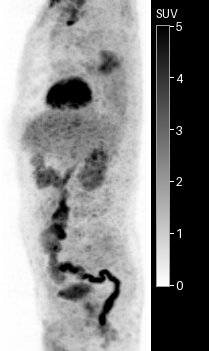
MIP of an FDG PET scan, lateral view, front of the body on the left, shoulders to thighs, in inverted gray scale.
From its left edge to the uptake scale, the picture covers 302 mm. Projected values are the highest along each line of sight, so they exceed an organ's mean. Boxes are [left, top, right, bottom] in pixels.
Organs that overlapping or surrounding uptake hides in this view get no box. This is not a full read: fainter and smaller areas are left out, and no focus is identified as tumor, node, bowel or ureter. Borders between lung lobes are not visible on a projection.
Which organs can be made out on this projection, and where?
Organs that stand out:
- Heart: [39, 73, 96, 122]; peak above SUV 5, the top of the scale
- Urinary bladder: [53, 281, 93, 306]; peak SUV 4.8 in this picture
- Kidney region: [72, 142, 113, 195]; peak SUV 4.9 in this picture
A focus of increased uptake lies at the level of the chest, at [62, 5, 79, 26]; peak above SUV 5, the top of the scale. There is a focus of increased uptake at the level of the chest (peak SUV 4.7 in this picture), at [96, 50, 121, 75]. A focus of increased uptake lies at the level of the lower neck, at [48, 0, 61, 8]; peak SUV 4.6 in this picture. A focus of increased uptake lies at the level of the lower neck, at [69, 0, 86, 6]; peak SUV 4.1 in this picture.
Further increased uptake at [80, 269, 120, 326], [51, 197, 69, 219], [50, 221, 66, 240], [56, 262, 82, 273] and [52, 245, 58, 251] (brightest of these: peak above SUV 5, the top of the scale) lies outside the named organs, though on this projection it may overlap them.